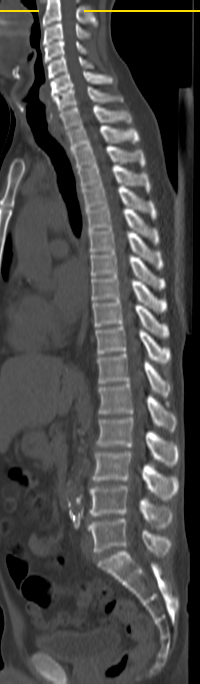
The yellow line on this side view shows where the following axial slice lies.
The line crosses the C2 vertebral body.
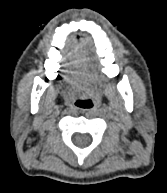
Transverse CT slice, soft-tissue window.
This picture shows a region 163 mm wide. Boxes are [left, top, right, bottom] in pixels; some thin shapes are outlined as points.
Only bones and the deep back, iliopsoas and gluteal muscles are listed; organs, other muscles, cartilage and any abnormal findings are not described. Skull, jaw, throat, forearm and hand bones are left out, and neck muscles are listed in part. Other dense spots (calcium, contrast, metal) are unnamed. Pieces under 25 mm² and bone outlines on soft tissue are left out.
The C2 vertebra is at [59, 116, 106, 163].